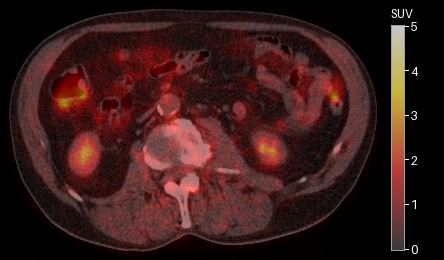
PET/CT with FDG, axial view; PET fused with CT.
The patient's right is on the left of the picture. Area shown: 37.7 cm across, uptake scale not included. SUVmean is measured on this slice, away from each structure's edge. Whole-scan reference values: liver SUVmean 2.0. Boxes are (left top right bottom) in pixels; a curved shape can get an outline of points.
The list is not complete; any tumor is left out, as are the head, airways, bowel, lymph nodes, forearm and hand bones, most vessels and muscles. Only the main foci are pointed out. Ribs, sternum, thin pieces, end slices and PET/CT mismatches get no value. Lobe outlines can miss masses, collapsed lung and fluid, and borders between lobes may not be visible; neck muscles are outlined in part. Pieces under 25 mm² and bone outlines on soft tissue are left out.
Abdomen.
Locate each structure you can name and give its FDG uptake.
Left kidney (251 130 287 163): SUVmean 1.9, similar to the liver. Right kidney (68 132 101 174): SUVmean 2.1, similar to the liver. Aorta, (157 93 179 115), SUVmean 1.2, below the liver. The inferior vena cava is at (142 112 148 118). Left deep back muscles, (191 179 268 231), SUVmean 0.7. The right deep back muscles are at (95 195 178 238), SUVmean 0.7. Left psoas, (205 119 242 165), SUVmean 0.8. The right psoas is at (126 146 147 188), SUVmean 0.8. Vertebrae (parts of two levels), (162 119 210 165) and (145 156 165 169) and (215 169 238 174) and (189 173 198 188) and (165 178 194 226), SUVmean 1.2. Right rib: (69 190 81 200). The left rib is at (334 144 339 152).